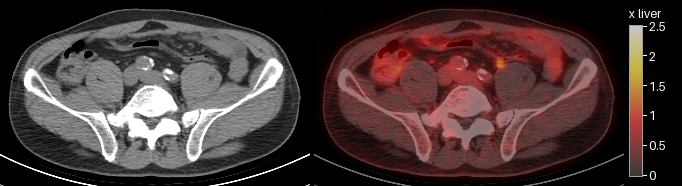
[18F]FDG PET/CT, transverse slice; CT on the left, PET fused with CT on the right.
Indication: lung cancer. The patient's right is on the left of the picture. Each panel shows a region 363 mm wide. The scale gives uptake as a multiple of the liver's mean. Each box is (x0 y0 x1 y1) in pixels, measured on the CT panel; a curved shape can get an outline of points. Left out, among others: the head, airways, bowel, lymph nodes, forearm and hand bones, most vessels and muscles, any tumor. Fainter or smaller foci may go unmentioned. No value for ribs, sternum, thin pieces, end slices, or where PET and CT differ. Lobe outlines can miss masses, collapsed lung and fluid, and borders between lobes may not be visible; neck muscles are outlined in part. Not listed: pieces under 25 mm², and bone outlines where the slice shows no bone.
The slice passes through the pelvis.
[{"structure": "left common iliac artery", "location": "(162 69 177 81)"}, {"structure": "right common iliac artery", "location": "(136 56 153 70)"}, {"structure": "left common iliac vein", "location": "(140 71 162 84)"}, {"structure": "right common iliac vein", "location": "(123 66 138 85)", "uptake": "about 0.6 x liver"}, {"structure": "left paraspinal muscles", "location": "(157 138 184 166)", "uptake": "about 0.3 x liver"}, {"structure": "right paraspinal muscles", "location": "(118 137 148 166)", "uptake": "about 0.3 x liver"}, {"structure": "left gluteus maximus", "location": "(210 145 235 156)"}, {"structure": "left gluteus medius", "location": "(205 85 281 146)", "uptake": "about 0.3 x liver"}, {"structure": "right gluteus medius", "location": "outline 26,94 33,95 84,124 94,134 97,146 86,146 37,122 26,106", "uptake": "about 0.3 x liver"}, {"structure": "left iliopsoas muscle", "location": "(180 64 260 107)", "uptake": "about 0.2 x liver"}, {"structure": "right iliopsoas muscle", "location": "(47 61 121 110)", "uptake": "about 0.3 x liver"}, {"structure": "left iliac bone", "location": "outline 273,59 281,67 274,84 216,117 204,132 200,153 191,160 186,146 201,110 225,108 244,98 252,92 267,63", "uptake": "about 0.3 x liver"}, {"structure": "right iliac bone", "location": "outline 29,70 38,75 51,95 62,104 76,111 103,115 116,143 116,151 111,161 103,155 97,134 85,120 43,99 25,86 24,79", "uptake": "about 0.4 x liver"}, {"structure": "sacrum", "location": "(183 111 198 125) and (107 115 120 125) and (164 119 178 129)"}, {"structure": "vertebra", "location": "(118 86 176 122) and (134 122 174 147)", "uptake": "about 0.4 x liver"}]